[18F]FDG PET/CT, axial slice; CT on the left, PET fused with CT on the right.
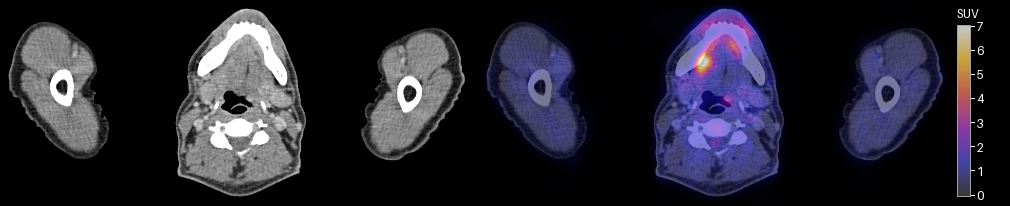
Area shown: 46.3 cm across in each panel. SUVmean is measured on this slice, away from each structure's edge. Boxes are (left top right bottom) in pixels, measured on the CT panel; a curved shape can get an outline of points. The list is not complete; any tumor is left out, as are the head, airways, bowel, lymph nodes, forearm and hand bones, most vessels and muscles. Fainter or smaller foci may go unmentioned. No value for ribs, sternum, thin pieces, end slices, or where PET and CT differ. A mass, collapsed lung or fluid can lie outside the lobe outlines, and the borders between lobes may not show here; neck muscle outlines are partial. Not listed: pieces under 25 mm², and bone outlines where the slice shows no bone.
Level of the middle cervical spine.
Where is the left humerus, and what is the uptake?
At (398 76 421 112); SUVmean 0.5.
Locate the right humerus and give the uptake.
At (50 69 73 106); SUVmean 0.5.
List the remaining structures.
Cervical vertebrae (parts of two levels): (209 118 251 136) and (257 120 265 126) and (255 131 265 137) and (214 134 225 139) and (211 135 230 148) and (252 135 268 143); SUVmean 2.0
There is a focus of increased uptake at the level of the middle of the neck, over 4 cm in front of the spine (peak above SUV 7, the top of the scale), at (216 41 238 74). Focal uptake at the level of the middle of the neck, over 4 cm in front of the spine, at (248 38 261 55): peak SUV 4.3 in this picture.